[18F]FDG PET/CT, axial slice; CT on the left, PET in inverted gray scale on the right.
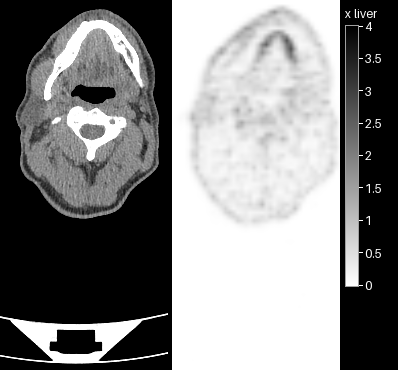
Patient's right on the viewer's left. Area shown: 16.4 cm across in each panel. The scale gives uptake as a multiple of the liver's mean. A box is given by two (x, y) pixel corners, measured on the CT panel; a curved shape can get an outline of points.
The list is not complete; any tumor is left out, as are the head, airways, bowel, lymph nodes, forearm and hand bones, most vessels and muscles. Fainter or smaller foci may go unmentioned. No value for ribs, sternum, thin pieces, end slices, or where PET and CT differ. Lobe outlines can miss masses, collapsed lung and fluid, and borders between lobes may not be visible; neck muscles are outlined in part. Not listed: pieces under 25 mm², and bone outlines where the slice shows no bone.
Level of the upper cervical spine.
| Structure | Location | Uptake |
|---|---|---|
| cervical vertebrae (parts of two levels) | outline (75, 106) (83, 111) (99, 109) (110, 117) (108, 122) (111, 125) (115, 124) (114, 117) (125, 120) (116, 136) (94, 149) (91, 159) (88, 159) (88, 146) (83, 139) (99, 139) (106, 132) (106, 126) (84, 122) (77, 129) (77, 135) (68, 122) (69, 111) and (52, 117)-(59, 122) | mean uptake 0.7 times the liver's |
Focal uptake at the level of the upper neck, over 4 cm in front of the spine, at (88, 32)-(123, 61): peak uptake 2.6 times the liver's mean.